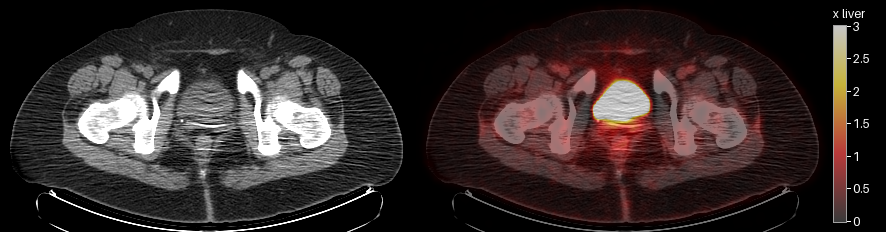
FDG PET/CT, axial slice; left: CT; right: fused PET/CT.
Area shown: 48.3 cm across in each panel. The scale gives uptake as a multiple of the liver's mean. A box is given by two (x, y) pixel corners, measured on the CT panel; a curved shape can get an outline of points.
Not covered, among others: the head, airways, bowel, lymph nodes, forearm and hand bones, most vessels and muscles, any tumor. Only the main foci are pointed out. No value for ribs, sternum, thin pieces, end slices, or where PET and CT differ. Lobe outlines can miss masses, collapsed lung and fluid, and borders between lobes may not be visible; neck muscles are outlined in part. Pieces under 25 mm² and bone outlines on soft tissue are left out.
Pelvis.
Anatomy and uptake:
- Urinary bladder: (178, 79)-(232, 115); peak above 3 times the liver's mean, the top of the scale
- Left femoral artery: (271, 65)-(278, 73)
- Right femoral artery: (135, 65)-(142, 72)
- Left femoral vein: (260, 68)-(270, 78)
- Right femoral vein: (143, 66)-(152, 76)
- Left gluteus maximus: outline (334, 142) (340, 142) (341, 151) (336, 159) (322, 168) (243, 188) (229, 188) (223, 180) (228, 171) (309, 155); mean uptake 0.2 times the liver's
- Right gluteus maximus: outline (72, 139) (181, 176) (184, 183) (179, 188) (168, 189) (98, 168) (70, 149) (69, 141); mean uptake 0.3 times the liver's
- Left iliopsoas: (275, 72)-(303, 100); mean uptake 0.2 times the liver's
- Right iliopsoas: (111, 69)-(136, 91); mean uptake 0.3 times the liver's
- Left acetabulum, superior pubic ramus and ischium: outline (240, 71) (252, 80) (258, 91) (261, 118) (270, 119) (279, 128) (277, 143) (280, 147) (275, 154) (266, 155) (258, 149) (255, 99) (250, 92) (240, 91); mean uptake 0.4 times the liver's
- Right acetabulum, superior pubic ramus and ischium: outline (174, 71) (178, 72) (176, 91) (164, 91) (156, 97) (159, 114) (153, 136) (153, 149) (146, 154) (137, 152) (134, 148) (133, 130) (145, 117) (152, 117) (153, 92); mean uptake 0.5 times the liver's
- Left femur: (267, 96)-(330, 147); mean uptake 0.3 times the liver's
- Right femur: (79, 93)-(146, 143); mean uptake 0.3 times the liver's